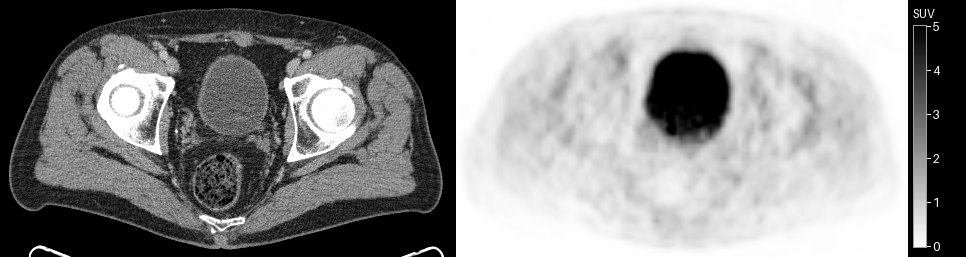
FDG PET/CT, transverse slice; CT on the left, PET in inverted gray scale on the right.
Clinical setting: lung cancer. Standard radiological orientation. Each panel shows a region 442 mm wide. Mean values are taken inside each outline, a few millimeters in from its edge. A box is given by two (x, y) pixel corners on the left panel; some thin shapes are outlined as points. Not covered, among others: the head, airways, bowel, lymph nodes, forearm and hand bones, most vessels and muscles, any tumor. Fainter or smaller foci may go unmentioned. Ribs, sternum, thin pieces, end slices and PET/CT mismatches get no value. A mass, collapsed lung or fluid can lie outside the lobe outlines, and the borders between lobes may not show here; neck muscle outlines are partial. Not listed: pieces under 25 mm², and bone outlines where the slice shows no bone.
Pelvis.
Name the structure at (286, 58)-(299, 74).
Left external iliac or femoral vein.
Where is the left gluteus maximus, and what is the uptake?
At (248, 156)-(410, 228); mean SUV 0.6.
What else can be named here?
Left external iliac or femoral artery: (302, 49)-(312, 58)
Sacrum: (200, 216)-(244, 231)
Right external iliac or femoral vein: (165, 56)-(178, 72)
Right gluteus medius: (45, 67)-(90, 149); mean SUV 1.0
Right iliopsoas muscle: (106, 38)-(162, 71); mean SUV 0.9
Left iliopsoas muscle: (303, 47)-(364, 75); mean SUV 0.8
Right gluteus minimus: outline (89, 69) (95, 69) (93, 103) (96, 111) (116, 138) (96, 131) (83, 112) (80, 86); mean SUV 1.1
Left gluteus medius: (357, 95)-(406, 161); mean SUV 1.0
Right iliac bone and acetabulum: (99, 66)-(175, 154); mean SUV 0.8
Left femur: (310, 88)-(356, 132); mean SUV 0.6
Right gluteus maximus: outline (48, 136) (68, 149) (92, 153) (155, 179) (193, 213) (195, 225) (180, 225) (115, 192) (51, 180) (42, 163); mean SUV 0.6
Left iliac bone and acetabulum: (283, 73)-(355, 161); mean SUV 1.0
Left gluteus minimus: outline (376, 81) (381, 82) (384, 89) (381, 120) (361, 145) (348, 149) (348, 141) (367, 120) (371, 108) (371, 84); mean SUV 1.1
Right external iliac or femoral artery: (159, 50)-(167, 58)
Bladder: (198, 55)-(267, 134); peak above the display maximum of SUV 5
Right femur: (111, 86)-(140, 115)
On PET there is increased uptake at (196, 54)-(269, 112), (212, 126)-(218, 132) and (242, 105)-(259, 121), in or next to the bladder (highest among them: peak above the display maximum of SUV 5).